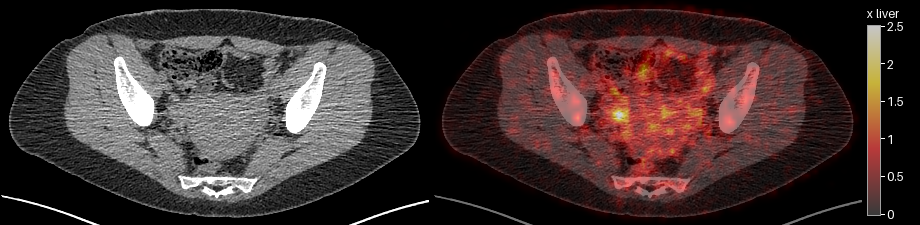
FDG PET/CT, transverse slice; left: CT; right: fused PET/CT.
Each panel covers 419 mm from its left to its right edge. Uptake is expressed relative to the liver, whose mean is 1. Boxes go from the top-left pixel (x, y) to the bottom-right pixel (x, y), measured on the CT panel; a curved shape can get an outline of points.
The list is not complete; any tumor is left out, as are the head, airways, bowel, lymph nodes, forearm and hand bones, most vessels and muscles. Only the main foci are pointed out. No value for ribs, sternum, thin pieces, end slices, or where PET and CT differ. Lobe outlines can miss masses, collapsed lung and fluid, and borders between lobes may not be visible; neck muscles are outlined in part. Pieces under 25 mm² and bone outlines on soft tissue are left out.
Pelvic level.
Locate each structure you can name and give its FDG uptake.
Right external iliac artery at (160, 72) to (166, 80). Left external iliac vein: (267, 81) to (277, 97). The right external iliac vein is at (163, 83) to (171, 92). The left gluteus maximus is at outline (364, 112) (365, 128) (356, 143) (277, 185) (260, 188) (261, 178) (290, 155) (348, 126), mean uptake 0.2 times the liver's. The right gluteus maximus is at outline (70, 112) (159, 158) (174, 173) (179, 188) (167, 188) (146, 172) (81, 140) (70, 126), mean uptake 0.2 times the liver's. Left gluteus medius, (307, 52) to (369, 140), mean uptake 0.3 times the liver's. Right gluteus medius, (69, 46) to (111, 123) and (123, 130) to (135, 138), mean uptake 0.2 times the liver's. Left gluteus minimus, (317, 61) to (339, 120), mean uptake 0.3 times the liver's. The right gluteus minimus is at (98, 49) to (128, 118), mean uptake 0.2 times the liver's. Left iliopsoas, (277, 44) to (325, 97), mean uptake 0.3 times the liver's. Right iliopsoas, (116, 41) to (162, 95), mean uptake 0.3 times the liver's. The left ilium is at (286, 63) to (325, 132), mean uptake 0.6 times the liver's. The right ilium is at (113, 56) to (154, 126), mean uptake 0.6 times the liver's. The sacrum is at (178, 175) to (256, 197), mean uptake 0.6 times the liver's.
There is increased uptake outside the named organs at (182, 111) to (189, 119) (peak above 2.5 times the liver's mean, the top of the scale).